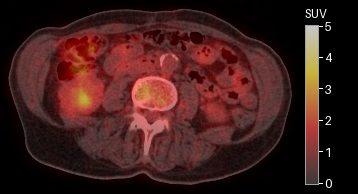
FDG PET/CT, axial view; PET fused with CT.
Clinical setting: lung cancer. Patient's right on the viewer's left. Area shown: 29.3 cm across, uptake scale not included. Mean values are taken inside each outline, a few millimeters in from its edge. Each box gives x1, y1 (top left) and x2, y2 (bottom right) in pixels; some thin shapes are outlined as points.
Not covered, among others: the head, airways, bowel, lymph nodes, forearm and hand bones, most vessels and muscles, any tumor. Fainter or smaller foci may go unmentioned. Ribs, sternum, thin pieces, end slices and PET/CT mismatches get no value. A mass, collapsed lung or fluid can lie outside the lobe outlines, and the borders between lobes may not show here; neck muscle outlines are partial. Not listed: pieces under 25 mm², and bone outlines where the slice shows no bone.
The slice passes through the abdomen.
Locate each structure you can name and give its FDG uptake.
[{"structure": "left kidney", "location": "x1=207 y1=103 x2=224 y2=120"}, {"structure": "right kidney", "location": "x1=59 y1=78 x2=103 y2=113", "uptake": "SUVmean about 2.2"}, {"structure": "aorta", "location": "x1=159 y1=54 x2=178 y2=71", "uptake": "SUVmean about 1.2"}, {"structure": "left deep back muscles", "location": "x1=153 y1=132 x2=209 y2=168", "uptake": "SUVmean about 0.6"}, {"structure": "right deep back muscles", "location": "x1=81 y1=124 x2=141 y2=165", "uptake": "SUVmean about 0.5"}, {"structure": "left psoas", "location": "x1=181 y1=83 x2=197 y2=119", "uptake": "SUVmean about 0.8"}, {"structure": "right psoas", "location": "x1=102 y1=78 x2=126 y2=110", "uptake": "SUVmean about 0.9"}, {"structure": "vertebrae (parts of two levels)", "location": "x1=132 y1=77 x2=177 y2=110 and x1=138 y1=117 x2=163 y2=154 and x1=128 y1=117 x2=138 y2=130", "uptake": "SUVmean about 2.1"}]